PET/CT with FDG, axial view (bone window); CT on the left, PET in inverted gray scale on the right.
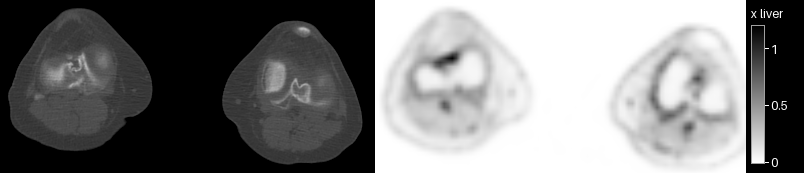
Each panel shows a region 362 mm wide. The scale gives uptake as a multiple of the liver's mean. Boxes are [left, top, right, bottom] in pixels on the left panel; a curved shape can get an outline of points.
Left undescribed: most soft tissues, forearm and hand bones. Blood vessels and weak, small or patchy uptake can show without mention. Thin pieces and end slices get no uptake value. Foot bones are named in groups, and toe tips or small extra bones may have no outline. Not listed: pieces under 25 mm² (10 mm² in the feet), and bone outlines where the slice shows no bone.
Level of the knees.
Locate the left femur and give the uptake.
At [261, 57, 289, 95] and [313, 69, 330, 90]; about 0.2 x liver.
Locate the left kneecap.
At [294, 25, 310, 36].
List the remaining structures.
Left tibia: [268, 76, 332, 109]; about 0.1 x liver
Right tibia: [40, 51, 110, 94]; about 0.1 x liver outside the focus
Right femur: [92, 47, 110, 70]
There is a focus of increased uptake in the right tibia (peak above the display maximum of 1.2 x liver), at [61, 54, 81, 64]. Blood vessels and other physiologic uptake can look like this, as can disease.